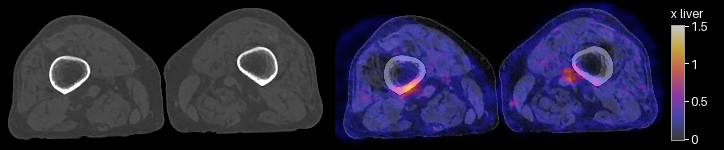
[18F]FDG PET/CT, transverse slice (bone window); left: CT; right: fused PET/CT.
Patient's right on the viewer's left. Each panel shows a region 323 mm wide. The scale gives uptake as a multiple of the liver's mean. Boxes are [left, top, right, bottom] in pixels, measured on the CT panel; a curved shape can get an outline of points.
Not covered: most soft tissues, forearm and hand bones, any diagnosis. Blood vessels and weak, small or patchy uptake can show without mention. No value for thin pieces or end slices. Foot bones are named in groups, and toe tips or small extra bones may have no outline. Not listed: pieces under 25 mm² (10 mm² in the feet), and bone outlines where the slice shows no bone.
Thighs.
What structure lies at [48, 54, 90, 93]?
Right femur, mean uptake 0.2 times the liver's away from the focus.
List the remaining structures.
Left femur: [237, 44, 277, 85]; mean uptake 0.1 times the liver's
There is a focus of increased uptake at the edge of the right femur (peak uptake 1.2 times the liver's mean), at [67, 82, 82, 94]. Blood vessels and other physiologic uptake can look like this, as can disease.